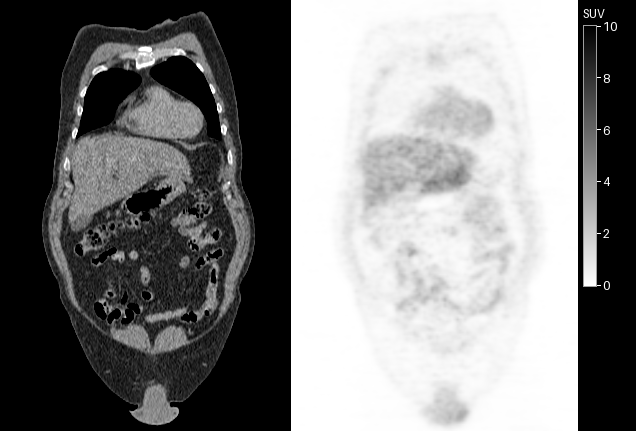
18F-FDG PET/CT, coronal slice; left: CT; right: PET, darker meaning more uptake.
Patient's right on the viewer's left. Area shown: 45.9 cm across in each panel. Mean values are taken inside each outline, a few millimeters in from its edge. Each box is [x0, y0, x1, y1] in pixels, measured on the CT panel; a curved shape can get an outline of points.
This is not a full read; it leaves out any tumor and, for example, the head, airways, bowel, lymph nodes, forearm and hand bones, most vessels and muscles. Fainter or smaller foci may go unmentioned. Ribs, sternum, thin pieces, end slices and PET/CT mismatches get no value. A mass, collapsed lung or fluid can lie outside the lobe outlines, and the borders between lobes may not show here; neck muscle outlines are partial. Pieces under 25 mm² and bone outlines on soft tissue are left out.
The plane lies in the front part of the trunk.
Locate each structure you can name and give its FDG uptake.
[{"structure": "gallbladder", "location": "[71, 214, 90, 229]", "uptake": "SUVmean about 1.1, below the liver"}, {"structure": "liver", "location": "[68, 135, 188, 222]", "uptake": "SUVmean about 2.6 outside the focus"}, {"structure": "right middle lobe", "location": "[77, 92, 126, 136]", "uptake": "SUVmean about 0.4, well below the liver"}, {"structure": "left upper lobe", "location": "outline 176,56 182,56 189,60 198,69 206,82 217,111 219,140 207,134 208,124 206,118 192,100 180,95 177,91 160,83 152,76 151,71 154,67 162,66", "uptake": "SUVmean about 0.4, well below the liver"}, {"structure": "right upper lobe", "location": "[87, 71, 139, 93]", "uptake": "SUVmean about 0.4, well below the liver"}, {"structure": "stomach", "location": "[121, 174, 184, 215]", "uptake": "SUVmean about 1.2; in or next to it: peak SUV 5.5 in this picture"}, {"structure": "myocardium", "location": "[166, 101, 203, 138]", "uptake": "SUVmean about 2.1, below the liver"}, {"structure": "left ventricle", "location": "[175, 107, 198, 132]", "uptake": "SUVmean about 2.4, similar to the liver"}, {"structure": "right ventricle", "location": "[129, 86, 176, 138]", "uptake": "SUVmean about 2.0, below the liver"}, {"structure": "sternum", "location": "[135, 47, 153, 68]"}, {"structure": "right ribs", "location": "[93, 66, 106, 74] and [80, 88, 85, 96] and [77, 107, 82, 115] and [72, 129, 76, 138] and [65, 157, 69, 168]"}, {"structure": "left ribs", "location": "[196, 64, 202, 72] and [210, 84, 213, 93] and [216, 103, 220, 111] and [220, 126, 224, 134] and [227, 150, 231, 162]"}]
There is a focus of increased uptake at the edge of the liver (peak SUV 5.3 in this picture), at [133, 172, 157, 185].